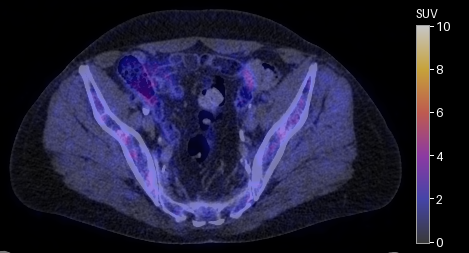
PET/CT with FDG, axial slice; fused image.
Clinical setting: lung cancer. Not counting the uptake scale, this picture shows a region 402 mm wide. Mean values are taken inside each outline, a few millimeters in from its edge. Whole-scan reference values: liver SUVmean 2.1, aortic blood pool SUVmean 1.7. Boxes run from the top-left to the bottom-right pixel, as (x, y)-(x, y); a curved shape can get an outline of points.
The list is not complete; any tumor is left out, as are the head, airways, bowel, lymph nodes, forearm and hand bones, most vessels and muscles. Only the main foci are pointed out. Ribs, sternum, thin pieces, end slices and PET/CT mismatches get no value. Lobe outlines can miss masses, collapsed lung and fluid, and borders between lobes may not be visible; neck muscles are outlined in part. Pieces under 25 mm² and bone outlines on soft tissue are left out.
Pelvic level.
[{"structure": "left iliac artery", "location": "(248, 103)-(256, 112)"}, {"structure": "right iliac artery", "location": "(143, 106)-(148, 113)"}, {"structure": "left iliac vein", "location": "(245, 114)-(256, 130)"}, {"structure": "right iliac vein", "location": "(142, 116)-(153, 130)"}, {"structure": "left gluteus maximus", "location": "outline (340, 151) (349, 151) (352, 156) (352, 170) (347, 178) (283, 207) (262, 221) (249, 222) (249, 211) (272, 194) (283, 180) (310, 163)", "uptake": "mean SUV 0.8"}, {"structure": "right gluteus maximus", "location": "outline (54, 156) (75, 157) (98, 166) (129, 190) (150, 200) (164, 216) (164, 226) (149, 224) (71, 186) (52, 164)", "uptake": "mean SUV 0.7"}, {"structure": "left gluteus medius", "location": "(288, 79)-(350, 165)", "uptake": "mean SUV 1.3"}, {"structure": "right gluteus medius", "location": "outline (59, 90) (70, 94) (71, 115) (76, 124) (124, 163) (127, 173) (109, 169) (88, 156) (60, 153) (49, 147) (46, 123) (52, 99)", "uptake": "mean SUV 1.0"}, {"structure": "left gluteus minimus", "location": "outline (322, 73) (329, 74) (332, 82) (325, 91) (318, 118) (301, 138) (291, 142) (291, 137) (310, 112) (314, 82)", "uptake": "mean SUV 1.4"}, {"structure": "right gluteus minimus", "location": "outline (74, 79) (81, 82) (91, 116) (118, 143) (118, 152) (109, 149) (80, 121) (71, 98)", "uptake": "mean SUV 1.1"}, {"structure": "left iliopsoas muscle", "location": "(256, 63)-(309, 124)", "uptake": "mean SUV 1.0"}, {"structure": "right iliopsoas muscle", "location": "(96, 73)-(141, 127)", "uptake": "mean SUV 1.0"}, {"structure": "left iliac bone", "location": "outline (314, 63) (315, 81) (307, 115) (285, 143) (264, 189) (258, 198) (254, 198) (251, 182) (257, 151) (271, 126) (293, 102)", "uptake": "mean SUV 2.1"}, {"structure": "right iliac bone", "location": "outline (82, 65) (88, 66) (91, 78) (111, 112) (133, 128) (144, 142) (155, 166) (158, 190) (153, 198) (129, 167) (120, 143) (94, 116) (79, 72)", "uptake": "mean SUV 2.1"}, {"structure": "sacrum", "location": "outline (159, 180) (165, 195) (179, 203) (197, 200) (228, 202) (248, 186) (249, 180) (253, 196) (250, 206) (238, 218) (229, 216) (231, 207) (225, 206) (221, 210) (224, 219) (221, 224) (206, 221) (201, 226) (194, 226) (192, 213) (186, 212) (184, 219) (176, 221) (175, 216) (162, 209) (156, 199)", "uptake": "mean SUV 1.8"}]